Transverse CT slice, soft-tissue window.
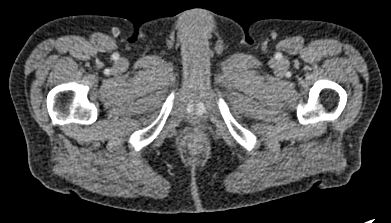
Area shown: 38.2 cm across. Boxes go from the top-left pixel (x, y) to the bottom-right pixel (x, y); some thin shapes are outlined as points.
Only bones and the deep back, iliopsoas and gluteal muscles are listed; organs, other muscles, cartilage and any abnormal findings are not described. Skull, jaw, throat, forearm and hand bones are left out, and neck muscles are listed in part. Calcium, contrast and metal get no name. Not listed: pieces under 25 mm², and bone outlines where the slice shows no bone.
The slice passes through the pelvis.
| Structure | Location |
|---|---|
| left inferior pubic (ischiopubic) ramus and ischium | outline (220, 97) (231, 116) (256, 139) (251, 149) (238, 143) (230, 133) (218, 107) |
| right inferior pubic (ischiopubic) ramus and ischium | outline (172, 93) (173, 104) (159, 132) (148, 144) (135, 149) (130, 143) (130, 136) (154, 123) |
| left femur | (298, 79) to (346, 124) |
| right femur | (47, 82) to (96, 124) |
| left gluteus maximus | (227, 137) to (342, 192) |
| right gluteus maximus | (52, 139) to (166, 195) |